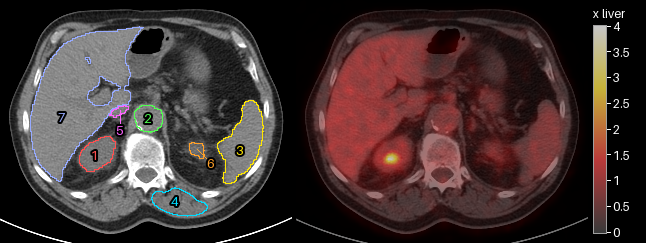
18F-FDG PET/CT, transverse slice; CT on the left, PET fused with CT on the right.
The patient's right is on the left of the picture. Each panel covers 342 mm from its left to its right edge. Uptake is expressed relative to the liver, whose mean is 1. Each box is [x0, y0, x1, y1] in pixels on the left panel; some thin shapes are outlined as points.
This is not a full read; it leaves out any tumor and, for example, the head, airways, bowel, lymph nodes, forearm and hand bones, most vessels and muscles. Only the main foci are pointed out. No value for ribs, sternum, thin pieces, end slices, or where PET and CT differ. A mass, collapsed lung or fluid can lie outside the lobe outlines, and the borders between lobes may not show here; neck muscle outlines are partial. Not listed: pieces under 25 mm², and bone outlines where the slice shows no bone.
The slice passes through the abdomen.
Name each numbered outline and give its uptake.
1: right kidney, mean uptake 1.6 times the liver's
2: aorta, mean uptake 0.8 times the liver's
3: spleen, mean uptake 0.7 times the liver's
4: left deep back muscles, mean uptake 0.3 times the liver's
5: inferior vena cava
6: left kidney
7: liver, here 1.0 times the whole liver's mean
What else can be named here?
Left adrenal gland: [175, 118, 181, 130]
Right adrenal gland: [112, 118, 124, 121]
Stomach: [126, 26, 175, 77] and [185, 46, 211, 85] and [184, 88, 208, 112]; mean uptake 0.4 times the liver's
Portal and splenic vein: [90, 88, 111, 104]
Right deep back muscles: [83, 188, 140, 218]; mean uptake 0.3 times the liver's
Vertebra: [126, 136, 166, 192]; mean uptake 0.7 times the liver's
Right ribs: [34, 72, 39, 85] and [24, 111, 27, 130] and [35, 165, 50, 181] and [110, 169, 127, 182] and [71, 192, 86, 197]
Left ribs: [264, 101, 268, 116] and [246, 157, 261, 177] and [166, 167, 172, 177] and [202, 191, 218, 197]
On PET there is increased uptake at [88, 153, 101, 163], in or next to the right kidney (peak uptake 3.9 times the liver's mean).